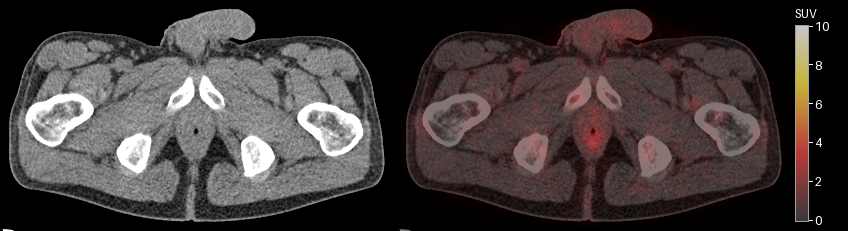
[18F]FDG PET/CT, axial slice; left: CT; right: fused PET/CT.
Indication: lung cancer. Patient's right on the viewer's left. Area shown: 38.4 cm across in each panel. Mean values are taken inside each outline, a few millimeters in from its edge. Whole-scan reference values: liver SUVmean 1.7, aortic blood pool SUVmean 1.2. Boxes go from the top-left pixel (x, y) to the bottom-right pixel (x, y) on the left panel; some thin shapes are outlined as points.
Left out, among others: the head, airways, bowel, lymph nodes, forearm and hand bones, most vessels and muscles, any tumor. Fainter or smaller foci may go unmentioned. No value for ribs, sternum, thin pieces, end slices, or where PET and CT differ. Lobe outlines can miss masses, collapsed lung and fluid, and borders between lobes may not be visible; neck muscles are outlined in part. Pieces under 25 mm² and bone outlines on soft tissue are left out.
Pelvis.
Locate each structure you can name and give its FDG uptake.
[{"structure": "left gluteus maximus", "location": "(210, 155) to (365, 205)", "uptake": "SUVmean 0.5"}, {"structure": "right gluteus maximus", "location": "(23, 142) to (176, 200)", "uptake": "SUVmean 0.5"}, {"structure": "left iliopsoas", "location": "(287, 70) to (317, 98)", "uptake": "SUVmean 0.5"}, {"structure": "right iliopsoas", "location": "(75, 64) to (109, 91)", "uptake": "SUVmean 0.5"}, {"structure": "left ischium", "location": "(241, 135) to (274, 177)", "uptake": "SUVmean 0.9"}, {"structure": "left pubic bone", "location": "(200, 75) to (225, 114)", "uptake": "SUVmean 1.0"}, {"structure": "right ischium", "location": "(116, 133) to (151, 172)", "uptake": "SUVmean 0.9"}, {"structure": "right pubic bone", "location": "(166, 76) to (192, 114)", "uptake": "SUVmean 1.5"}, {"structure": "left femur", "location": "(297, 102) to (362, 156)", "uptake": "SUVmean 0.4"}, {"structure": "right femur", "location": "(26, 93) to (93, 146)", "uptake": "SUVmean 0.5"}]